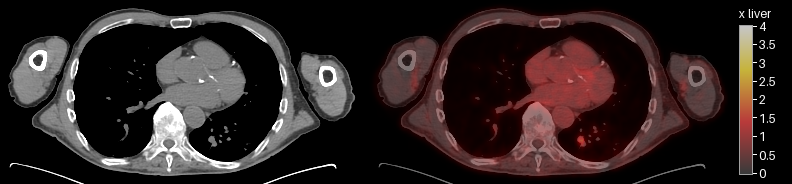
PET/CT with FDG, transverse slice; CT on the left, PET fused with CT on the right.
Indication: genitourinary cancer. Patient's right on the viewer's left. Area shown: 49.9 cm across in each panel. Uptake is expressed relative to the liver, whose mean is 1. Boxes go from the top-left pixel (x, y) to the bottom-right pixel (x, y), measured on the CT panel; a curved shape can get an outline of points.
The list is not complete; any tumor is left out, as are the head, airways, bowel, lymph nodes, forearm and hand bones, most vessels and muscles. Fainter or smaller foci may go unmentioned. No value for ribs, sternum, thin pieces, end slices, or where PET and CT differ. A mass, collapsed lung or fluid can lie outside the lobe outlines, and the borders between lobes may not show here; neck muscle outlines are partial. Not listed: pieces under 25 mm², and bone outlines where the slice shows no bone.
The slice passes through the chest.
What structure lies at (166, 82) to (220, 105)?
Left atrium, mean uptake 0.9 times the liver's.
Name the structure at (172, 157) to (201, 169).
Left deep back muscles, mean uptake 0.5 times the liver's.
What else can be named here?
Right deep back muscles: (139, 156) to (166, 168); mean uptake 0.5 times the liver's
Right middle lobe: (76, 36) to (176, 93); mean uptake 0.1 times the liver's
Sternum: (170, 18) to (191, 27)
Right lower lobe: (74, 80) to (159, 157); mean uptake 0.2 times the liver's
Right ventricle: (193, 39) to (229, 68); mean uptake 0.8 times the liver's
Left ribs: (245, 27) to (266, 42) and (280, 65) to (285, 84) and (280, 99) to (286, 113) and (273, 119) to (282, 131) and (255, 138) to (268, 155) and outline (184, 139) (194, 150) (206, 158) (220, 162) (239, 163) (236, 167) (224, 168) (212, 165) (211, 161) (205, 158) (199, 160) (184, 147)
Left lower lobe: (189, 111) to (271, 161); mean uptake 0.3 times the liver's
Left ventricle: (206, 76) to (235, 94)
Right ribs: (99, 20) to (128, 33) and (70, 59) to (78, 78) and (67, 90) to (74, 101) and (67, 109) to (75, 121) and (77, 132) to (88, 149) and (144, 136) to (154, 153) and (102, 159) to (127, 165)
Left upper lobe: (196, 24) to (280, 124); mean uptake 0.1 times the liver's
Myocardium: (210, 64) to (247, 103); mean uptake 0.9 times the liver's
Aorta: (177, 57) to (198, 81) and (183, 107) to (204, 128); mean uptake 0.9 times the liver's
Right atrium: (155, 48) to (178, 82); mean uptake 0.9 times the liver's
Left humerus: (319, 66) to (336, 86); mean uptake 0.2 times the liver's
Right upper lobe: (101, 25) to (198, 46); mean uptake 0.1 times the liver's
Vertebrae (parts of two levels): (146, 108) to (191, 160) and (166, 155) to (171, 166); mean uptake 0.6 times the liver's
Right humerus: (29, 50) to (46, 70); mean uptake 0.2 times the liver's